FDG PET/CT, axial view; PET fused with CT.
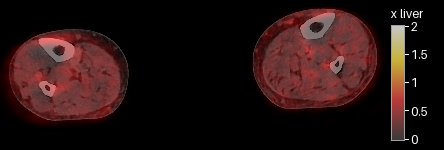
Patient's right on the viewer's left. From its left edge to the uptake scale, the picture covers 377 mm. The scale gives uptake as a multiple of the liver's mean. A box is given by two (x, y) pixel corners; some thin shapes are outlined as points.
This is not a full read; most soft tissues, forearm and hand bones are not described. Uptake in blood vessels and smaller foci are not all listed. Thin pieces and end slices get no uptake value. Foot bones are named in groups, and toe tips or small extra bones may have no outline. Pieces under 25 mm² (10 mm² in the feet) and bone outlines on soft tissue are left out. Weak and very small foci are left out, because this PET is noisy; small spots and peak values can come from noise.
Lower legs.
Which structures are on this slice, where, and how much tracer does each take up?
Anatomy and uptake:
Left fibula: (331, 55)-(343, 73)
Right fibula: (39, 80)-(55, 96)
Left tibia: (300, 12)-(334, 39); mean uptake 0.1 times the liver's
Right tibia: (39, 37)-(75, 60); mean uptake 0.3 times the liver's